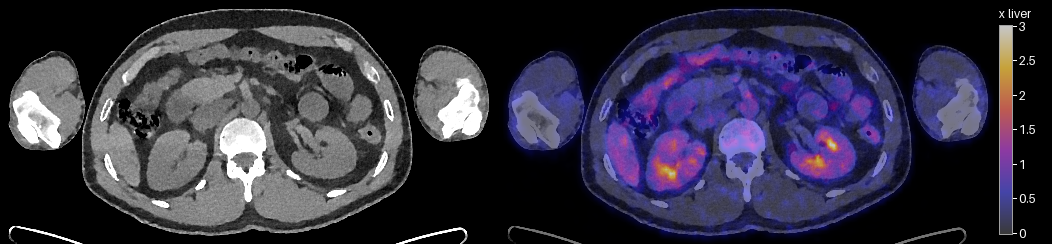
FDG PET/CT, axial slice; left: CT; right: fused PET/CT.
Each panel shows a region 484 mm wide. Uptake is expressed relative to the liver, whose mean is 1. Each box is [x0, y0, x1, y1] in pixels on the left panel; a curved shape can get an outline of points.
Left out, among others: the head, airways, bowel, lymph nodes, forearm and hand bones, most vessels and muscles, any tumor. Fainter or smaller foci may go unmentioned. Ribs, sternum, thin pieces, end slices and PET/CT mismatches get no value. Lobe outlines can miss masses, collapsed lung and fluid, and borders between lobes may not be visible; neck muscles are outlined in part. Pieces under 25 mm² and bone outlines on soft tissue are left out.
Abdominal level.
| Structure | Location | Uptake |
|---|---|---|
| left kidney | [291, 126, 357, 178] | mean uptake 1.2 times the liver's |
| right kidney | [146, 129, 206, 190] | mean uptake 1.4 times the liver's |
| liver | [109, 123, 137, 184] | here 1.0 times the whole liver's mean |
| pancreas | [184, 74, 232, 101] | mean uptake 0.5 times the liver's |
| aorta | [241, 97, 260, 116] | mean uptake 0.9 times the liver's |
| inferior vena cava | [193, 100, 226, 128] | mean uptake 0.6 times the liver's |
| left deep back muscles | [255, 170, 322, 217] | mean uptake 0.2 times the liver's |
| right deep back muscles | [175, 178, 242, 220] | mean uptake 0.2 times the liver's |
| left humerus | [439, 83, 478, 135] | mean uptake 0.1 times the liver's |
| right humerus | [13, 89, 60, 147] | mean uptake 0.1 times the liver's |
| vertebrae (parts of two levels) | [221, 119, 266, 179] and [250, 166, 260, 178] and [232, 168, 243, 178] and [244, 177, 252, 201] | mean uptake 0.8 times the liver's |
| right ribs | [100, 98, 111, 120] and [104, 155, 117, 180] and [195, 181, 205, 190] and [152, 201, 168, 207] | - |
| left ribs | [368, 67, 379, 80] and [384, 100, 393, 120] and [374, 152, 387, 176] and [286, 170, 299, 179] and [328, 190, 345, 196] | - |
Increased uptake in or close to the left kidney lies at [315, 156, 324, 166] and [328, 139, 337, 150]; highest among them: peak above 3 times the liver's mean, the top of the scale. On PET there is increased uptake at [161, 166, 176, 178], in or next to the right kidney (peak above 3 times the liver's mean, the top of the scale).